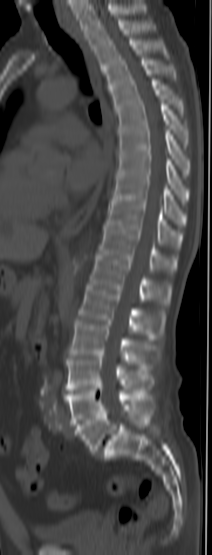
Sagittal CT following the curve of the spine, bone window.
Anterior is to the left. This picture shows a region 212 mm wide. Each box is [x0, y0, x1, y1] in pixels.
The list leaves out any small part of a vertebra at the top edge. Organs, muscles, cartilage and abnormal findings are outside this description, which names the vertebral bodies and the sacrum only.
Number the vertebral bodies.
C7 at [70, 0, 83, 11] (cut by the top edge). The T1 vertebra is at [80, 9, 96, 26]. T2: [86, 28, 108, 46]. The T3 vertebra is at [97, 45, 117, 64]. The T4 vertebra is at [107, 65, 129, 85]. T5: [112, 85, 140, 104]. T6 at [118, 105, 145, 129]. T7: [119, 130, 149, 154]. T8 at [119, 155, 150, 174]. T9 at [116, 175, 148, 199]. T10 at [110, 200, 144, 229]. T11: [101, 230, 138, 259]. T12: [90, 259, 128, 289]. The L1 vertebra is at [81, 289, 117, 319]. L2 at [70, 323, 108, 354]. L3: [67, 360, 101, 389]. L4: [68, 390, 106, 419]. L5 at [77, 420, 111, 449]. The sacrum and coccyx are at [104, 425, 182, 544].